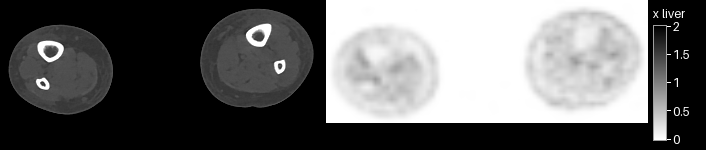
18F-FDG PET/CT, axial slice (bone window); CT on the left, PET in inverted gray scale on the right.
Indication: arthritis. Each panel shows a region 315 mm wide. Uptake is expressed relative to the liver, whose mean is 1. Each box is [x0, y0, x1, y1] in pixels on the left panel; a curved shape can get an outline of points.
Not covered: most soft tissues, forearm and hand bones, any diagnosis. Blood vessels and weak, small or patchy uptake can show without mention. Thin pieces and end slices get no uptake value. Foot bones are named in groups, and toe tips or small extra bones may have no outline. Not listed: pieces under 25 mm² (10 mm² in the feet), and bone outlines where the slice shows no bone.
The slice passes through the lower legs.
On this slice:
Left fibula: [273, 59, 286, 74]
Right fibula: [35, 76, 50, 89]
Left tibia: [246, 23, 272, 46]; mean uptake 0.1 times the liver's
Right tibia: [37, 39, 64, 61]; mean uptake 0.1 times the liver's